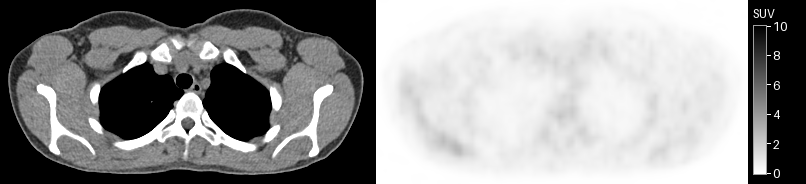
PET/CT with FDG, axial view; left: CT; right: PET, darker meaning more uptake.
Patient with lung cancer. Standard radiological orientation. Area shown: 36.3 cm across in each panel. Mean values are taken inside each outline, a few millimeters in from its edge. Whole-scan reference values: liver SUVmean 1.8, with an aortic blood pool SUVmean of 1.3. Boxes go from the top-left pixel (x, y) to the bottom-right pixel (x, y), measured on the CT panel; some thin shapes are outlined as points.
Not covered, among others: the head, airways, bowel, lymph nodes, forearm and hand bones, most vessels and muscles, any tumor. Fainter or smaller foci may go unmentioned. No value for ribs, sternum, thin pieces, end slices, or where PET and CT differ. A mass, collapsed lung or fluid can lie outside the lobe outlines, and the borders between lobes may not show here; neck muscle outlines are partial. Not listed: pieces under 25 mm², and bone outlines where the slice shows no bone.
Thoracic level.
Outlined structures:
Left upper lobe: (203, 63) to (271, 139); SUVmean 0.4, well below the liver
Right upper lobe: (99, 63) to (182, 138); SUVmean 0.5, well below the liver
Left deep back muscles: (190, 139) to (217, 159); SUVmean 0.8
Right deep back muscles: (153, 137) to (182, 158); SUVmean 1.0
Left clavicle: (200, 42) to (218, 58); SUVmean 1.5
Right clavicle: (152, 43) to (170, 61); SUVmean 1.6
Left scapula: outline (326, 85) (330, 85) (332, 90) (319, 106) (316, 154) (309, 155) (312, 143) (307, 136) (292, 138) (275, 154) (286, 137) (303, 131) (309, 125) (314, 112) (314, 94); SUVmean 1.0
Right scapula: outline (40, 84) (50, 87) (55, 93) (58, 122) (71, 134) (85, 140) (92, 152) (68, 135) (57, 140) (58, 153) (50, 149) (50, 105) (37, 90); SUVmean 1.2
Sternum: (169, 38) to (195, 48)
Vertebrae (parts of two levels): (176, 92) to (202, 111) and outline (178, 112) (199, 115) (200, 124) (214, 134) (217, 144) (212, 144) (199, 133) (190, 136) (190, 129) (196, 122) (189, 114) (180, 120) (185, 136) (170, 135) (160, 141) (158, 136) (161, 131) (175, 122)
Right ribs: (124, 54) to (145, 71) and (90, 86) to (98, 102) and outline (171, 111) (174, 112) (173, 119) (151, 141) (131, 148) (116, 145) (145, 136) and (90, 119) to (102, 133)
Left ribs: (224, 51) to (245, 73) and (270, 89) to (280, 110) and outline (204, 112) (225, 135) (252, 145) (254, 148) (243, 151) (220, 142) (214, 129) (203, 122) and (264, 126) to (279, 141)
There is a focus of increased uptake in the chest, right of the midline, next to the right scapula (peak SUV 2.8 in this picture), at (77, 144) to (84, 152).